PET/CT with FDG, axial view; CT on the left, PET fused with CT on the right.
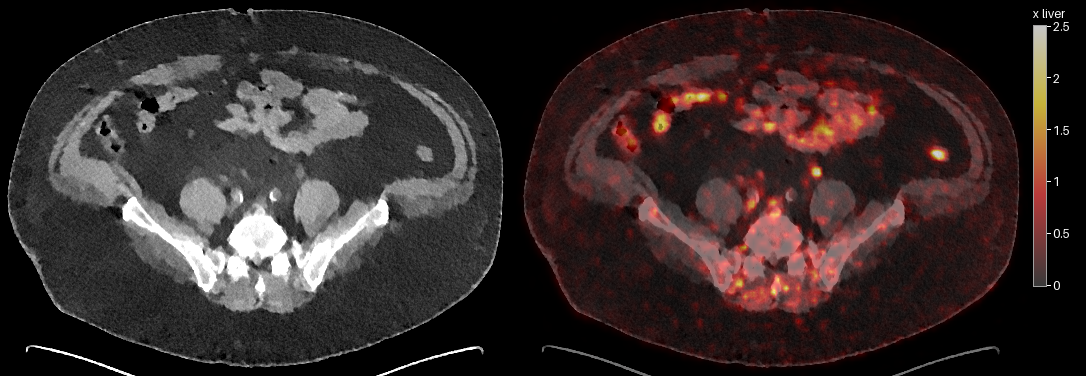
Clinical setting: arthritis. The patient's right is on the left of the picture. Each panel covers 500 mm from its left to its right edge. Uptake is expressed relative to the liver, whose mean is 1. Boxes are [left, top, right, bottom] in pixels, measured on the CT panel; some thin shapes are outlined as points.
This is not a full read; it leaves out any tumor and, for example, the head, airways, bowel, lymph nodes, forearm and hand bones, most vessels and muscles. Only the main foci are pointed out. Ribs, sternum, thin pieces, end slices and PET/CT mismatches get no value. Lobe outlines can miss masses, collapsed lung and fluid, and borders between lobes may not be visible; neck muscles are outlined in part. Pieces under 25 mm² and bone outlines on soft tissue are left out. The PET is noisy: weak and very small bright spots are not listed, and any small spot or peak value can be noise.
Pelvis.
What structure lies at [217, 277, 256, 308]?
Right deep back muscles, mean uptake 0.7 times the liver's.
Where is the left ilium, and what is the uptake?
Outline 379,200 387,203 389,219 378,227 362,231 342,245 327,261 320,284 312,290 304,277 304,269 313,249 346,234; mean uptake 0.5 times the liver's.
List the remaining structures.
Left iliopsoas: outline 355,203 368,203 370,206 347,228 318,239 321,230 339,220; mean uptake 0.2 times the liver's
Right iliopsoas: [144, 181, 223, 240]; mean uptake 0.2 times the liver's
Left psoas: [294, 181, 336, 229]; mean uptake 0.2 times the liver's
Right iliac vein: [228, 200, 236, 211]
Left iliac vein: [254, 198, 267, 212]
Left iliac artery: [269, 189, 282, 200]
Left deep back muscles: [268, 277, 303, 309]; mean uptake 0.6 times the liver's
Right gluteus medius: outline 127,226 139,227 179,252 190,267 190,279 175,276 169,266 156,257 144,259 138,254 124,231; mean uptake 0.2 times the liver's
Vertebra: [229, 215, 286, 256] and [273, 265, 286, 274] and [233, 268, 244, 277] and [256, 280, 263, 291]; mean uptake 0.5 times the liver's
Sacrum: [206, 249, 225, 271] and [295, 249, 309, 267] and [227, 258, 238, 270]; mean uptake 0.5 times the liver's
Left gluteus medius: [328, 229, 382, 276]; mean uptake 0.2 times the liver's
Right iliac artery: [231, 189, 242, 202]
Right ilium: outline 130,197 135,197 152,221 167,234 201,249 215,277 208,291 199,287 192,266 180,251 157,234 124,219 121,211; mean uptake 0.5 times the liver's
There is also increased uptake at [416, 151, 425, 157] (peak above 2.5 times the liver's mean, the top of the scale), outside the named organs.